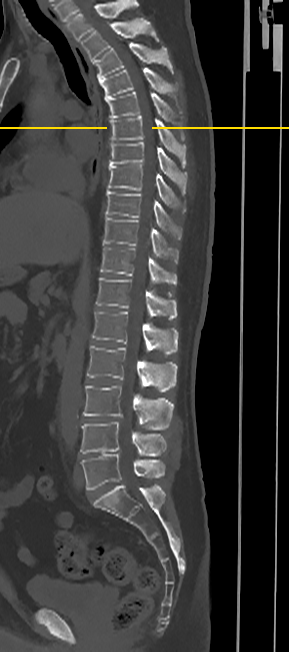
Sagittal CT along the spine; the yellow line, broken over the vertebra, marks the level of the next picture.
Level: T6.
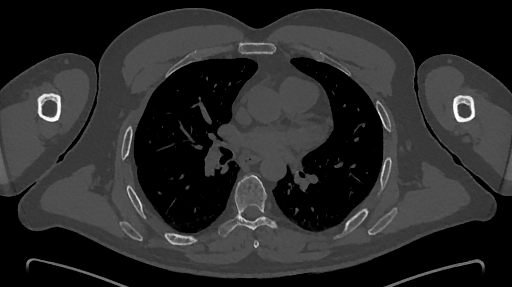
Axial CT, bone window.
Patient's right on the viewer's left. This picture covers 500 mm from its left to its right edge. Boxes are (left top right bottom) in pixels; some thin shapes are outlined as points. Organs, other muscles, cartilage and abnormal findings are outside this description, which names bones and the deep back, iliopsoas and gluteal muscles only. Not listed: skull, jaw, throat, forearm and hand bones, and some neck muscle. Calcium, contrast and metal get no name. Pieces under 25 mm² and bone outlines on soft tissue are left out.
On this slice:
- Part of T5: (253 243 258 248)
- T6: (235 175 266 211) and (219 218 271 235)
- Left rib 3: (317 53 350 75)
- Left rib 4: (377 101 390 132)
- Left rib 5: (380 158 391 191)
- Left rib 6: outline 365,208 367,215 364,220 342,237 334,238 334,236 343,232 343,228 349,219
- Right rib 3: (166 51 195 77)
- Right rib 4: (121 127 131 161)
- Right rib 5: (127 185 145 218)
- Right rib 6: (164 233 199 244)
- Sternum: (239 42 275 54)
- Left humerus: (453 94 475 123)
- Right humerus: (37 92 60 122)
- Left scapula: (368 212 395 234)
- Right scapula: (123 224 140 238)
- Left paraspinal muscles: (260 228 297 252)
- Right paraspinal muscles: (211 228 250 252)